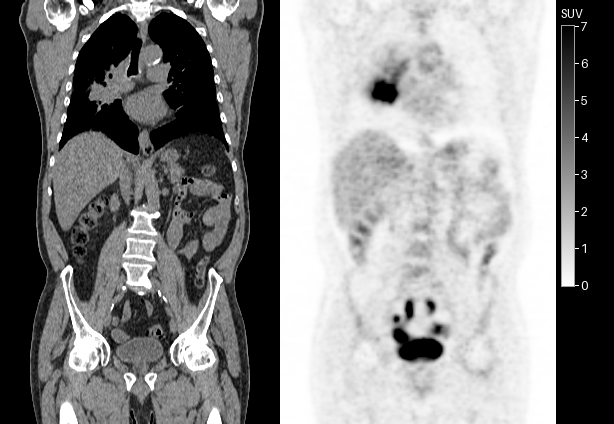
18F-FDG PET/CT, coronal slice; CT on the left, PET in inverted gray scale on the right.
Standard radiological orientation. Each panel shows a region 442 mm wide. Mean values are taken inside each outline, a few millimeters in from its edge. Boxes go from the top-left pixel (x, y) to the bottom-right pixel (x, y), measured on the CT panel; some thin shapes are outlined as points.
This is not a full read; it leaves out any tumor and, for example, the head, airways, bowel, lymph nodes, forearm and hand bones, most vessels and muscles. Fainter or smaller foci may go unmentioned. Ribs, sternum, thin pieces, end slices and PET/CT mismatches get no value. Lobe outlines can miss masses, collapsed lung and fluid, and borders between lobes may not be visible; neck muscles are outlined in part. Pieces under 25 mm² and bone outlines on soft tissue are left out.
The plane lies in the middle of the trunk.
Urinary bladder (116, 338) to (162, 361): peak over SUV 7, where the scale ends. Liver, (53, 131) to (123, 230), SUVmean about 2.1. Left lower lobe (150, 96) to (226, 147): SUVmean about 0.3, well below the liver. The right lower lobe is at (59, 92) to (137, 153), SUVmean about 0.5, well below the liver. Left upper lobe, (148, 13) to (214, 108), SUVmean about 0.5, well below the liver. Right upper lobe (73, 13) to (136, 95): SUVmean about 0.9, below the liver. The pancreas is at (169, 165) to (183, 181), SUVmean about 1.6, below the liver. The stomach is at (159, 148) to (177, 164), SUVmean about 2.5, above the liver. Left atrium, (125, 92) to (163, 123), SUVmean about 1.8, similar to the liver. Aorta (145, 171) to (158, 209) and (143, 47) to (161, 63): SUVmean about 1.9, similar to the liver. Left iliac artery at (156, 280) to (166, 303) and (167, 308) to (171, 314). Right iliac artery: outline (122, 287) (125, 287) (125, 292) (123, 293) (120, 299) (117, 299) (114, 302) (111, 310) (108, 310) (112, 298) (122, 290). Left iliac vein: (149, 276) to (157, 292). The left external iliac vein is at (169, 317) to (175, 331). Right iliac vein: (117, 274) to (125, 292) and (104, 311) to (110, 325). The inferior vena cava is at (119, 165) to (130, 203), SUVmean about 1.5, below the liver. Portal and splenic vein: (164, 169) to (167, 173). The pulmonary artery is at (148, 66) to (166, 82) and (114, 77) to (130, 91), SUVmean about 1.6, below the liver. The left gluteus medius is at (218, 289) to (235, 350), SUVmean about 0.6. Right gluteus medius (38, 281) to (62, 363): SUVmean about 0.6. Left gluteus minimus, (210, 304) to (226, 354), SUVmean about 0.6. Right gluteus minimus, outline (63, 298) (66, 300) (67, 309) (69, 310) (70, 329) (60, 354) (57, 357) (53, 357) (63, 324), SUVmean about 0.8. Left iliopsoas (157, 240) to (208, 331) and (197, 377) to (211, 393): SUVmean about 0.8. Right iliopsoas outline (117, 225) (122, 225) (124, 238) (124, 247) (120, 255) (120, 269) (109, 305) (99, 329) (95, 331) (77, 307) (71, 289) (72, 287) (82, 300) (90, 299) (95, 290) (96, 272) (98, 271) (101, 251) (112, 229) and (71, 377) to (83, 391): SUVmean about 0.8. Left ilium and acetabulum, outline (210, 268) (215, 270) (221, 280) (213, 302) (210, 322) (205, 332) (206, 340) (205, 342) (193, 344) (183, 355) (182, 361) (175, 365) (170, 359) (170, 347) (173, 341) (193, 324) (200, 311) (205, 307) (210, 294) (208, 277), SUVmean about 1.3. Left pubic bone, (144, 371) to (155, 389), SUVmean about 1.5. Right ilium and acetabulum outline (67, 265) (72, 268) (69, 288) (77, 309) (85, 322) (100, 334) (108, 345) (108, 361) (105, 365) (101, 365) (99, 352) (95, 352) (88, 346) (75, 346) (74, 344) (76, 332) (68, 309) (63, 281) (60, 277) (62, 270): SUVmean about 1.4. Right pubic bone, (123, 373) to (134, 389), SUVmean about 1.5. Sacrum at (139, 291) to (141, 294). Left clavicle at (187, 0) to (194, 3). Right clavicle: (83, 0) to (92, 8). Left femur (184, 343) to (214, 370) and (207, 407) to (220, 423): SUVmean about 0.7. Right femur, (68, 343) to (97, 372) and (60, 401) to (77, 423), SUVmean about 0.6. Left humerus, (206, 0) to (238, 16), SUVmean about 0.4. Right humerus, (44, 0) to (75, 25), SUVmean about 0.4. The left scapula is at (195, 0) to (202, 7) and (213, 15) to (224, 20). The right scapula is at (56, 24) to (69, 31) and (79, 6) to (87, 14). Vertebrae (parts of five levels), (133, 0) to (150, 7) and (158, 0) to (164, 1) and (131, 8) to (149, 20) and (128, 210) to (158, 234) and (123, 238) to (155, 260) and (123, 263) to (150, 286), SUVmean about 2.2. Right ribs at outline (120, 6) (127, 6) (127, 8) (118, 8) (117, 9) (117, 10) (114, 10) (113, 11) (113, 12) (112, 12) (111, 13) (111, 14) (110, 15) (110, 16) (109, 16) (108, 17) (108, 18) (106, 18) (105, 19) (105, 20) (103, 20) (102, 21) (102, 22) (100, 22) (100, 19) (101, 18) (101, 17) (102, 17) (103, 16) (103, 15) (104, 15) (105, 14) (105, 13) (107, 13) (108, 12) (108, 11) (110, 11) (111, 10) (111, 9) (114, 9) (115, 8) (119, 8) (120, 7) and (82, 36) to (89, 42) and (73, 53) to (77, 59) and (68, 66) to (73, 74) and (65, 83) to (70, 91) and (65, 98) to (69, 106) and (61, 114) to (66, 123) and (57, 133) to (61, 142) and (49, 156) to (53, 164) and (48, 188) to (50, 194). Left ribs: (152, 8) to (157, 10) and (169, 8) to (185, 18) and (195, 28) to (205, 35) and (206, 45) to (211, 52) and (212, 58) to (216, 67) and (214, 75) to (218, 83) and (217, 92) to (221, 102) and (220, 113) to (226, 121) and (225, 133) to (229, 143) and (232, 161) to (235, 170) and (234, 195) to (238, 203).
On PET there is increased uptake at (112, 326) to (162, 361), in or next to the urinary bladder (peak over SUV 7, where the scale ends).
An area of increased uptake lies in the chest, right of the midline, next to the right lower lobe and the right upper lobe, covering (86, 60) to (127, 104); peak over SUV 7, where the scale ends. A focus of increased uptake lies in the chest, near the midline, next to the aorta, at (140, 62) to (144, 65); peak SUV 3.0 in this picture.
There is increased uptake outside the named organs at (146, 300) to (154, 312), (79, 227) to (85, 232) and (75, 240) to (78, 243) (highest among them: peak over SUV 7, where the scale ends). Uptake is also increased at (125, 300) to (132, 320), (151, 325) to (163, 333) and (113, 315) to (119, 322) (highest among them: peak over SUV 7, where the scale ends).